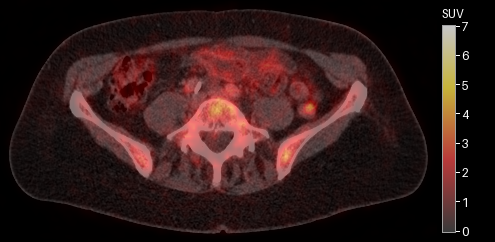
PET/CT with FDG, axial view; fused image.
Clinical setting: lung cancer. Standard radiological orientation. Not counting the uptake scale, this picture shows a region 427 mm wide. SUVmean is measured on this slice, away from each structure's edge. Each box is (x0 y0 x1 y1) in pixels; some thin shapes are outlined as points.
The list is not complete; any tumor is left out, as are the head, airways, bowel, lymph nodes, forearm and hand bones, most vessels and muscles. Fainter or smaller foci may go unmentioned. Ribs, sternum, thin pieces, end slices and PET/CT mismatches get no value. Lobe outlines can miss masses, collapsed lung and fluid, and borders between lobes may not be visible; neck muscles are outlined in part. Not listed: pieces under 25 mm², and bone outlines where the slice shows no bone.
Lower abdomen, at the iliac crests.
| Structure | Location | Uptake |
|---|---|---|
| left common iliac artery | (225 83 241 97) | - |
| right iliac artery | (186 78 200 91) | - |
| left iliac vein | (208 86 230 99) | - |
| right iliac vein | (190 94 203 108) | - |
| left deep back muscles | (224 158 274 193) | SUVmean 0.6 |
| right deep back muscles | (156 152 210 191) | SUVmean 0.6 |
| left gluteus medius | outline 347,114 354,114 354,120 337,140 309,159 298,160 299,152 308,141 | SUVmean 0.5 |
| right gluteus medius | outline 85,121 100,127 121,144 129,155 129,162 119,159 112,151 96,142 85,131 | SUVmean 0.7 |
| left psoas | (251 97 290 128) | SUVmean 0.8 |
| left iliacus | (291 121 314 134) | - |
| right psoas | (144 92 187 131) | SUVmean 0.7 |
| right iliacus | (108 123 129 134) | - |
| left ilium | outline 356,80 366,87 360,110 344,114 310,137 295,155 289,171 278,179 276,158 281,143 331,117 | SUVmean 2.1 |
| right ilium | outline 74,89 81,92 99,120 119,134 146,146 152,160 149,176 139,173 133,158 120,142 92,120 73,114 70,97 | SUVmean 1.8 |
| vertebrae (parts of two levels) | outline 213,98 234,104 250,126 267,134 264,139 251,140 241,150 236,148 221,163 217,185 213,183 213,164 191,150 187,137 168,139 168,135 195,116 204,101 and (235 149 241 156) | SUVmean 2.5 |